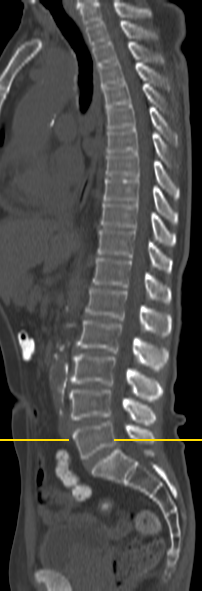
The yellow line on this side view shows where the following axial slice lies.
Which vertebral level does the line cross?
Level: L5.
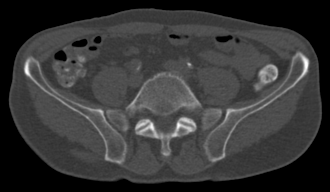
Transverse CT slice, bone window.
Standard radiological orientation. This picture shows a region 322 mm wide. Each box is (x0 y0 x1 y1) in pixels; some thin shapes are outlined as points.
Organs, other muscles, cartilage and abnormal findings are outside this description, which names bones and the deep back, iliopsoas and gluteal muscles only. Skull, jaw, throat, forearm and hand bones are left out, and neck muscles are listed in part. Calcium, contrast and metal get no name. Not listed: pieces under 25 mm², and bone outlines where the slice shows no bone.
| Structure | Location |
|---|---|
| L5 | (127 73 200 115) and outline 177,122 193,130 186,135 170,137 169,155 162,153 160,138 139,135 139,131 150,123 157,134 172,134 |
| left iliac bone | outline 296,51 301,51 309,60 307,72 283,95 237,122 227,139 223,158 211,162 204,149 208,134 224,121 228,108 252,105 278,88 290,72 291,59 |
| right iliac bone | outline 28,56 38,60 44,79 57,93 80,105 103,111 106,121 126,142 126,155 121,164 105,159 104,139 89,119 40,89 25,75 24,62 |
| sacrum | (107 110 129 130) and (202 108 221 129) |
| left paraspinal muscles | (173 139 203 172) |
| right paraspinal muscles | (130 139 161 172) |
| right gluteus maximus | (68 148 100 164) |
| left gluteus medius | outline 299,83 303,83 300,98 283,126 246,149 231,149 231,139 245,120 266,110 |
| right gluteus medius | outline 28,83 89,123 100,136 100,149 90,149 45,124 36,112 |
| left psoas muscle | (197 66 236 102) |
| left iliacus muscle | (231 86 273 107) |
| right psoas muscle | (93 68 127 104) |
| right iliacus muscle | (62 93 92 104) |